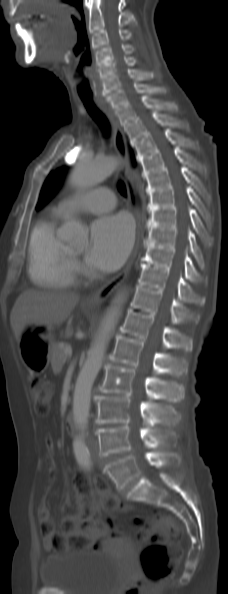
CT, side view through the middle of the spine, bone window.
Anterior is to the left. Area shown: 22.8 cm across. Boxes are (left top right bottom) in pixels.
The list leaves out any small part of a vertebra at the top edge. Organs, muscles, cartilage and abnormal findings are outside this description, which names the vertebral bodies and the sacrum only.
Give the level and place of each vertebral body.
Vertebral bodies, top to bottom:
- C2: (88 0 103 32) (cut by the top edge)
- C3: (92 31 108 46)
- C4: (96 48 113 62)
- C5: (99 63 113 76)
- C6: (103 75 118 91)
- C7: (111 92 126 106)
- T1: (117 106 134 121)
- T2: (126 121 144 138)
- T3: (136 136 154 155)
- T4: (141 154 161 172)
- T5: (147 171 169 188)
- T6: (151 189 174 206)
- T7: (151 207 175 224)
- T8: (149 225 175 245)
- T9: (146 246 172 266)
- T10: (140 267 166 288)
- T11: (133 290 160 312)
- T12: (123 313 153 338)
- L1: (114 339 141 362)
- L2: (102 366 133 392)
- L3: (98 396 129 422)
- L4: (98 426 129 455)
- L5: (106 456 138 485)
- Sacrum and coccyx: (127 471 202 581)